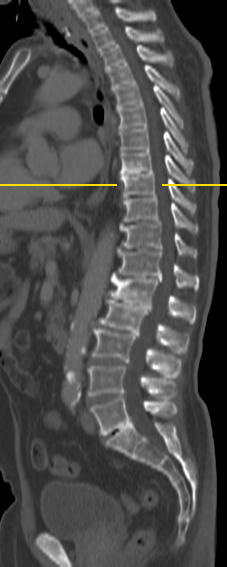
Sagittal CT along the spine; the yellow line, broken over the vertebra, marks the level of the next picture.
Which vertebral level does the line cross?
The slice is at T9.
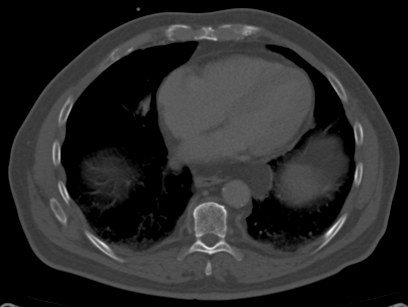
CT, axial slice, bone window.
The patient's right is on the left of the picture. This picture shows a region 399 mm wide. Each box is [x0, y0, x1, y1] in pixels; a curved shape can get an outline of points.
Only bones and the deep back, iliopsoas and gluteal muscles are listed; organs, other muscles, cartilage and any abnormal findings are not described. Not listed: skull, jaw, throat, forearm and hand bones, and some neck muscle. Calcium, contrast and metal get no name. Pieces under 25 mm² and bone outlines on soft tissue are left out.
Labeled structures:
Part of T8: [205, 261, 210, 274]
T9 vertebra: [178, 201, 241, 260]
Left 6th rib: [328, 73, 346, 102]
Left 7th rib: [355, 123, 361, 145]
Left 8th rib: [355, 163, 361, 185]
Left 9th rib: [315, 215, 346, 251]
Right 5th rib: [108, 52, 118, 60]
Right 6th rib: [59, 98, 72, 125]
Right 7th rib: [53, 141, 60, 166]
Right 8th rib: [59, 181, 69, 205]
Right 9th rib: [85, 232, 124, 260]
Sternum: [194, 33, 218, 40]
Right scapula: [50, 198, 66, 224]
Left deep back muscles: [214, 255, 266, 279]
Right deep back muscles: [151, 255, 204, 277]